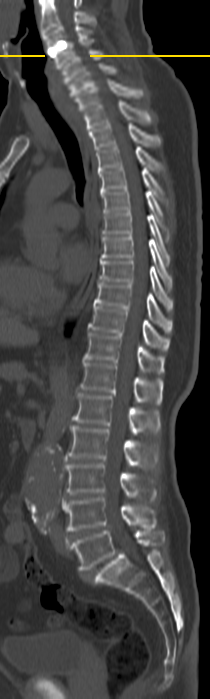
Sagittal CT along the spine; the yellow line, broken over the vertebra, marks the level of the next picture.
The line runs through the body of C4.
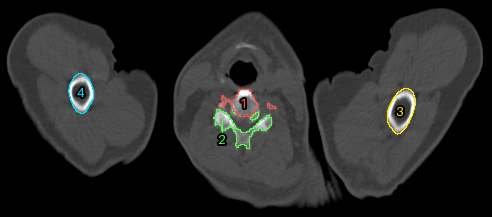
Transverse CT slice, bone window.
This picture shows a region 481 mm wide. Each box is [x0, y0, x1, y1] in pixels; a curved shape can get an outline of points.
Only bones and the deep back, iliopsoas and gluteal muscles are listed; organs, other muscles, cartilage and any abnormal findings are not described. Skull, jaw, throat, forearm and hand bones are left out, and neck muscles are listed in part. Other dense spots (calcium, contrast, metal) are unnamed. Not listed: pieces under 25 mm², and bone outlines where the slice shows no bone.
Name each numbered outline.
1: C4
2: C5
3: left humerus
4: right humerus